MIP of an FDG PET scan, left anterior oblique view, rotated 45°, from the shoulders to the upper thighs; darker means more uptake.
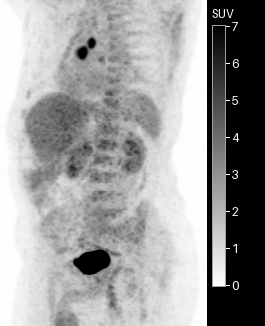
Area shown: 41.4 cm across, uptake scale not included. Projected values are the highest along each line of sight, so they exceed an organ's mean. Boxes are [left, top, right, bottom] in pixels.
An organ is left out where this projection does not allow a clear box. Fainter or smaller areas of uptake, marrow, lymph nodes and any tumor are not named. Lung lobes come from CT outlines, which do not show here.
| Structure | Location | Uptake |
|---|---|---|
| liver | [20, 90, 103, 177] | projected value about SUV 3.6 |
| spleen | [117, 90, 164, 149] | projected value about SUV 2.7 |
| left kidney | [116, 133, 147, 180] | peak SUV 5.6 in this picture |
| right kidney | [62, 138, 94, 182] | peak SUV 6.3 in this picture |
| urinary bladder | [70, 248, 112, 276] | peak above SUV 7, the top of the scale |
Focal uptake in the right lung field, in or next to the right upper lobe, at [74, 44, 89, 59]: peak above SUV 7, the top of the scale. There is a focus of increased uptake in the chest, right of the midline (peak above SUV 7, the top of the scale), at [85, 37, 96, 50].